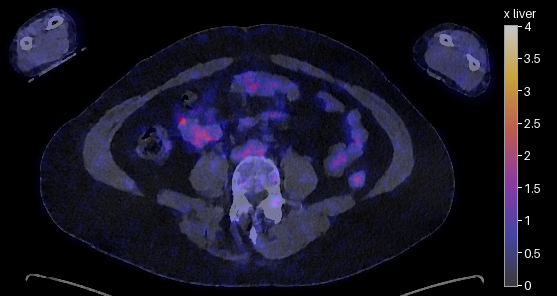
18F-FDG PET/CT, axial view; PET fused with CT.
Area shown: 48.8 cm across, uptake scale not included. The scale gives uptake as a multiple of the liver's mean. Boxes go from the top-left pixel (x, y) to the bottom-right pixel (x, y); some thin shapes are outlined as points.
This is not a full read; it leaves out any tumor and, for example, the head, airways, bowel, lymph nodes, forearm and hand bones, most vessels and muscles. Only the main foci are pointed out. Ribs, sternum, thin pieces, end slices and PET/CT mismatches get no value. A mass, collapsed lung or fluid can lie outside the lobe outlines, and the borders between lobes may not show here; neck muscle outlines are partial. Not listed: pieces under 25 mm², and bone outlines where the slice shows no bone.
The slice passes through the abdomen.
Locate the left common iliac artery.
At (258, 144) to (267, 152).
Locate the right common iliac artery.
At (248, 139) to (257, 147).
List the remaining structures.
Right deep back muscles: (181, 213) to (247, 258); mean uptake 0.2 times the liver's
Vertebrae (parts of two levels): (229, 156) to (300, 221) and (240, 207) to (247, 212) and (263, 207) to (273, 218) and (251, 228) to (256, 240); mean uptake 0.7 times the liver's
Left psoas: (281, 154) to (314, 198); mean uptake 0.2 times the liver's
Left deep back muscles: (261, 210) to (323, 257); mean uptake 0.2 times the liver's
Left common iliac vein: (248, 148) to (256, 153)
Right psoas: (192, 154) to (228, 195); mean uptake 0.3 times the liver's